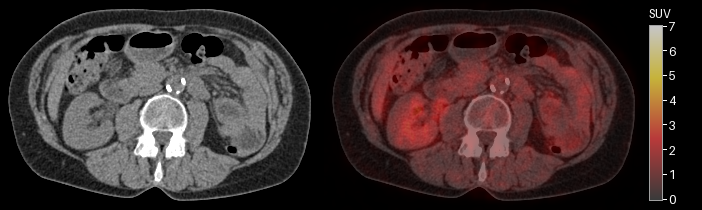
[18F]FDG PET/CT, axial view; left: CT; right: fused PET/CT.
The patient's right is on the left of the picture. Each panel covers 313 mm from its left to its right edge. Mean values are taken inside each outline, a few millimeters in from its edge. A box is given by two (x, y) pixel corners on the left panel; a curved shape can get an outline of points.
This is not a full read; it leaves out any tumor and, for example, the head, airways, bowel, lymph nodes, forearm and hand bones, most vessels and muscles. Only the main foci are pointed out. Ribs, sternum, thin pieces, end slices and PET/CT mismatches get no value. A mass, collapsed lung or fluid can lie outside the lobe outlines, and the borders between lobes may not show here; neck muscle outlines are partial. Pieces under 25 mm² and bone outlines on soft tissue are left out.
Abdominal level.
The right kidney is at (62, 93)-(112, 149), SUVmean 1.9. Liver, (48, 59)-(70, 118), SUVmean 1.6. The pancreas is at (131, 62)-(159, 82), SUVmean 1.3. Stomach (127, 31)-(176, 62): SUVmean 0.6. Aorta (167, 76)-(184, 92): SUVmean 1.2. The inferior vena cava is at (140, 83)-(161, 95). Left deep back muscles (167, 151)-(224, 189): SUVmean 0.8. Right deep back muscles (90, 150)-(150, 187): SUVmean 0.7. Left psoas (188, 100)-(206, 139): SUVmean 1.0. Right psoas (116, 102)-(138, 138): SUVmean 1.0. Vertebrae (parts of two levels), (134, 94)-(186, 155) and (144, 143)-(156, 156) and (167, 145)-(176, 156) and (154, 163)-(163, 179), SUVmean 1.1.